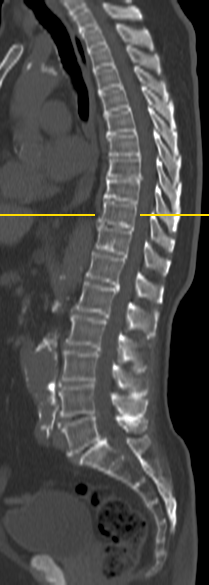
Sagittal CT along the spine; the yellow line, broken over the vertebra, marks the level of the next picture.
The line crosses the T10 vertebral body.
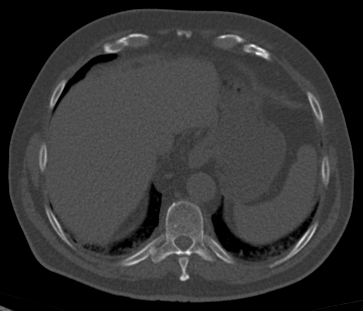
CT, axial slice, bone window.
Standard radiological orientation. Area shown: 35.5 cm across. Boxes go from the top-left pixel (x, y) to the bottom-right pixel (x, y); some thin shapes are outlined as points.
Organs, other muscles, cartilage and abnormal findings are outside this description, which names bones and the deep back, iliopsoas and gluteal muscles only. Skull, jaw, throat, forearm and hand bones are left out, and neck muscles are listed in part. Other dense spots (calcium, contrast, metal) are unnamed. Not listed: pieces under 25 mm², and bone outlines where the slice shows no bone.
The part of T9 is at (178, 256) to (188, 280). The T10 vertebra is at (152, 201) to (214, 262). Left 7th rib at (307, 93) to (322, 125). Left 8th rib at (321, 158) to (328, 186). Left 9th rib at outline (315, 224) (314, 232) (299, 251) (283, 262) (269, 266) (285, 258) (306, 234) (307, 230). Left 10th rib at (204, 235) to (234, 263). Right 7th rib at (50, 81) to (65, 108). Right 8th rib at (39, 146) to (46, 171). Right 9th rib: (46, 209) to (74, 248). Right 10th rib: outline (161, 235) (163, 235) (163, 240) (151, 255) (131, 265) (123, 263) (123, 260) (142, 250). Left deep back muscles: (189, 258) to (242, 280). The right deep back muscles are at (130, 258) to (178, 275).